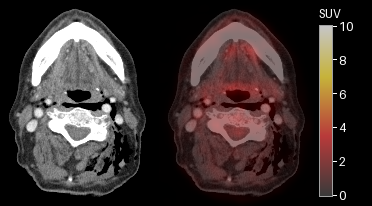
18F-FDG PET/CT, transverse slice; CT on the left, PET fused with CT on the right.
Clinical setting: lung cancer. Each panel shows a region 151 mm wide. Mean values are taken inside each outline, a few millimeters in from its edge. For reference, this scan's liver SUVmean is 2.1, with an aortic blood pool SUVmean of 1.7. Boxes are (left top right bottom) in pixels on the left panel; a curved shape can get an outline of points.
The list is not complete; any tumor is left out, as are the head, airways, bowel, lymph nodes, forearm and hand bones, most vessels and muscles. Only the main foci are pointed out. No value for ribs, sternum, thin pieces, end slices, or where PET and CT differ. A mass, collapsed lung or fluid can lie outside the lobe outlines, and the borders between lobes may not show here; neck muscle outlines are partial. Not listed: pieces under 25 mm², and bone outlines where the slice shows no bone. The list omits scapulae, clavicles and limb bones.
Level of the middle cervical spine.
Structures:
- Cervical vertebra: (48 107 106 146); SUVmean 1.8